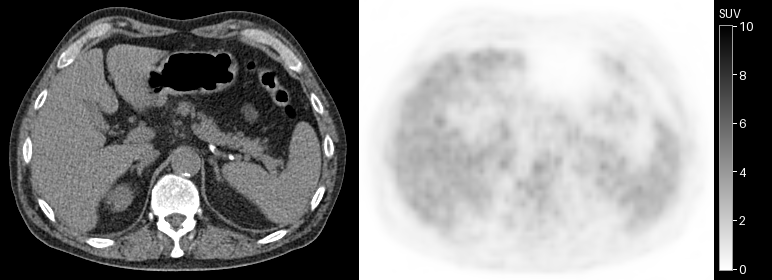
PET/CT with FDG, transverse slice; left: CT; right: PET, darker meaning more uptake.
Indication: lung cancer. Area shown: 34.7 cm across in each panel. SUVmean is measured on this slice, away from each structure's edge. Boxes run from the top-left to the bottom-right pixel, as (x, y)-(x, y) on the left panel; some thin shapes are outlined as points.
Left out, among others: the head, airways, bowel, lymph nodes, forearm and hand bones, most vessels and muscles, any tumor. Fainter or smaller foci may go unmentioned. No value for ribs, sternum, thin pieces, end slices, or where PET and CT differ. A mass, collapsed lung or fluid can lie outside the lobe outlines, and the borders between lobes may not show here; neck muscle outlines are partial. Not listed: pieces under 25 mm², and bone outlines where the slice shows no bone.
Abdominal level.
On this slice:
- Left adrenal gland: (209, 157)-(221, 179)
- Right adrenal gland: (131, 162)-(148, 175)
- Gallbladder: (86, 100)-(105, 129)
- Right kidney: (106, 183)-(133, 210); SUVmean about 2.5
- Liver: (32, 48)-(147, 230) and (106, 45)-(165, 109); SUVmean about 2.7
- Pancreas: outline (197, 113) (212, 117) (222, 133) (242, 133) (249, 139) (258, 139) (267, 156) (264, 161) (243, 152) (241, 147) (236, 149) (211, 141) (197, 126) (200, 122) and (176, 102)-(195, 115); SUVmean about 2.2
- Spleen: (223, 122)-(321, 223); SUVmean about 2.5
- Stomach: (143, 51)-(236, 106); SUVmean about 0.3
- Aorta: (171, 147)-(199, 175); SUVmean about 2.5
- Inferior vena cava: (136, 145)-(159, 161); SUVmean about 2.6
- Portal and splenic vein: (128, 127)-(153, 141) and (265, 157)-(281, 170) and (193, 125)-(210, 141); SUVmean about 2.3
- Left deep back muscles: (183, 230)-(252, 256); SUVmean about 0.8
- Right deep back muscles: (119, 231)-(170, 256); SUVmean about 0.8
- Vertebrae (parts of two levels): (153, 176)-(198, 227) and (160, 227)-(192, 256); SUVmean about 2.4
- Right ribs: (59, 53)-(71, 66) and (36, 90)-(47, 107) and (23, 137)-(30, 161) and (39, 199)-(53, 219) and (86, 239)-(112, 246)
- Left ribs: (311, 93)-(322, 112) and (325, 134)-(332, 155) and (313, 187)-(324, 209) and (259, 230)-(287, 243)